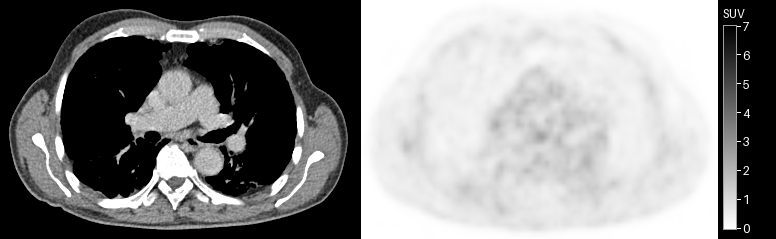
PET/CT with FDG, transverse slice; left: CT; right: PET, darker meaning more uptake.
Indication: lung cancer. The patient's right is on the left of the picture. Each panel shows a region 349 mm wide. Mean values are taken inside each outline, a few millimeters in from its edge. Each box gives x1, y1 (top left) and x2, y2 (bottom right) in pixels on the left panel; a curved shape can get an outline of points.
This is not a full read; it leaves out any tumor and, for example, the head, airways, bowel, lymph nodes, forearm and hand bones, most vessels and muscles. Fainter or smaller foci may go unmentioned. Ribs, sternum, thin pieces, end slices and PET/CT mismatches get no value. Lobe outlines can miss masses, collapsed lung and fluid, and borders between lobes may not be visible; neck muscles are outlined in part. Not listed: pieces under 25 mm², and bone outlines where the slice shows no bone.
Chest.
The lower lobe of the left lung is at x1=206 y1=138 x2=293 y2=195, mean SUV 0.9. Lower lobe of the right lung, x1=70 y1=135 x2=160 y2=195, mean SUV 0.8. Upper lobe of the left lung, x1=184 y1=41 x2=296 y2=146, mean SUV 0.5. Upper lobe of the right lung, x1=61 y1=36 x2=169 y2=155, mean SUV 0.5. The aorta is at x1=158 y1=70 x2=191 y2=98 and x1=194 y1=146 x2=223 y2=175, mean SUV 1.2. Pulmonary artery, x1=140 y1=84 x2=220 y2=128 and x1=230 y1=133 x2=245 y2=151, mean SUV 1.2. Left paraspinal muscles x1=180 y1=196 x2=214 y2=215: mean SUV 0.6. The right paraspinal muscles are at x1=141 y1=198 x2=169 y2=217, mean SUV 0.8. Left scapula at x1=276 y1=151 x2=322 y2=205. The right scapula is at outline 35,134 40,134 43,138 48,152 48,166 51,173 69,191 70,195 66,194 49,173 46,154 33,141 32,138. Sternum: x1=167 y1=30 x2=197 y2=42. Vertebrae (parts of two levels): x1=157 y1=147 x2=191 y2=178 and x1=158 y1=181 x2=169 y2=189 and x1=177 y1=181 x2=191 y2=191 and x1=161 y1=187 x2=191 y2=208 and x1=144 y1=193 x2=154 y2=205. Right ribs at x1=101 y1=29 x2=126 y2=40 and x1=57 y1=76 x2=65 y2=111 and x1=57 y1=138 x2=63 y2=158 and x1=66 y1=172 x2=79 y2=192 and outline 154,172 157,173 158,180 139,205 101,205 109,199 125,199 136,195 149,183. The left ribs are at x1=238 y1=35 x2=270 y2=55 and x1=297 y1=109 x2=302 y2=135 and x1=292 y1=147 x2=300 y2=163 and outline 193,170 197,178 209,189 226,198 236,199 237,202 213,202 191,179 190,174 and x1=271 y1=176 x2=286 y2=195.